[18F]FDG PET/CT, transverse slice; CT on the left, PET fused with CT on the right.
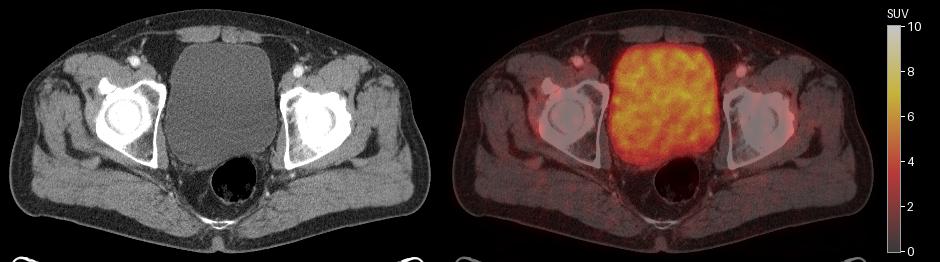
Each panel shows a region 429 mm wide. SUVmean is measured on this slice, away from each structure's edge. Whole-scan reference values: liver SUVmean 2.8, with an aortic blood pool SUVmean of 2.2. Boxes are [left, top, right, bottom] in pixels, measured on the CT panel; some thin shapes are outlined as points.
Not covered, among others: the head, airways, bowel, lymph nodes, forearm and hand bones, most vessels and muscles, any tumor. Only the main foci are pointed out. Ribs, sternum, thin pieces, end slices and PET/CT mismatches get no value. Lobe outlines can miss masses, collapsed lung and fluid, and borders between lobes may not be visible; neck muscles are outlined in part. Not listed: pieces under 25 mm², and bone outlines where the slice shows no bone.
Pelvis.
Anatomy and uptake:
Bladder: [166, 43, 275, 162]; SUV up to 7.0 here
Left external iliac or femoral artery: [293, 65, 303, 76]
Right external iliac or femoral artery: [130, 55, 138, 65]
Left external iliac or femoral vein: [281, 72, 295, 90]
Right external iliac or femoral vein: [139, 63, 155, 78]
Left gluteus maximus: [242, 163, 408, 235]; mean SUV 0.6
Right gluteus maximus: [38, 165, 194, 235]; mean SUV 0.7
Left gluteus medius: [353, 99, 395, 168]; mean SUV 0.7
Right gluteus medius: [39, 105, 83, 168]; mean SUV 0.8
Left gluteus minimus: [335, 92, 374, 158]; mean SUV 0.9
Right gluteus minimus: outline 70,100 77,105 78,116 86,131 114,149 115,154 87,153 73,144 68,130; mean SUV 0.9
Left iliopsoas muscle: [302, 60, 358, 91]; mean SUV 0.8
Right iliopsoas muscle: [76, 55, 135, 85]; mean SUV 0.9
Left iliac bone and acetabulum: [279, 86, 349, 168]; mean SUV 0.8
Right iliac bone and acetabulum: [98, 79, 166, 167]; mean SUV 0.8
Coccyx or lowest sacrum: [204, 219, 232, 228]
Left femur: [310, 109, 331, 134]
Right femur: [108, 100, 138, 133]; mean SUV 0.6